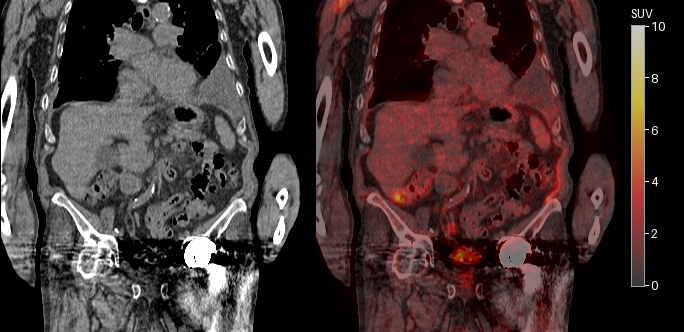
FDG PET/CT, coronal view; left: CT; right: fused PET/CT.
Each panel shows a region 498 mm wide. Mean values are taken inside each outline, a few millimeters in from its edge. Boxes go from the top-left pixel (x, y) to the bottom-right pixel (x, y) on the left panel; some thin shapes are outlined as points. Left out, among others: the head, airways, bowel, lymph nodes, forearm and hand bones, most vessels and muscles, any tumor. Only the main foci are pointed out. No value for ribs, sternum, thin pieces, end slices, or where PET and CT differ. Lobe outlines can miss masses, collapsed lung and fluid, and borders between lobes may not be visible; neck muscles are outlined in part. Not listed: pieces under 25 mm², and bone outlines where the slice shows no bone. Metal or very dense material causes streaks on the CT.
The plane lies in the middle of the trunk.
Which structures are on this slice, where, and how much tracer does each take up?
The gallbladder is at (96, 146) to (117, 168), SUVmean about 0.8, below the liver. Liver, (51, 101) to (154, 198), SUVmean about 1.9. Right lower lobe (53, 62) to (115, 106) and (82, 98) to (96, 98): SUVmean about 0.5, well below the liver. The right middle lobe is at (58, 49) to (119, 76), SUVmean about 0.7, well below the liver. Left upper lobe (160, 0) to (219, 76): SUVmean about 0.5, well below the liver. Right upper lobe, (62, 0) to (133, 55), SUVmean about 0.5, well below the liver. Pancreas, (129, 141) to (151, 172) and (168, 128) to (203, 140), SUVmean about 1.7, similar to the liver. Spleen (214, 116) to (234, 147): SUVmean about 2.6, above the liver. The stomach is at (166, 105) to (203, 130), SUVmean about 1.0, below the liver. The myocardium is at outline (169, 58) (184, 60) (195, 73) (195, 83) (191, 91) (183, 97) (161, 97) (155, 89) (156, 84) (165, 92) (175, 92) (180, 90) (188, 80) (185, 69) (179, 65) (167, 63), SUVmean about 1.8, similar to the liver. The left atrium is at (130, 53) to (164, 82), SUVmean about 1.5, below the liver. Right atrium, (118, 69) to (146, 95), SUVmean about 1.4, below the liver. The left ventricle is at (155, 64) to (187, 91), SUVmean about 1.9, similar to the liver. Aorta, (152, 4) to (169, 20), SUVmean about 1.6, below the liver. Left iliac artery: (185, 231) to (189, 235). Left common iliac artery at (159, 182) to (160, 187). Right iliac artery, outline (151, 182) (153, 182) (154, 188) (150, 196) (135, 207) (127, 207) and (115, 227) to (117, 232), SUVmean about 1.7, similar to the liver. Left external iliac vein at (179, 233) to (184, 239). Right iliac vein at (117, 229) to (123, 235). Inferior vena cava (118, 88) to (139, 108): SUVmean about 2.0, similar to the liver. The portal and splenic vein is at (113, 133) to (149, 142) and (162, 135) to (172, 142), SUVmean about 1.3, below the liver. The pulmonary artery is at (113, 36) to (149, 52) and (154, 24) to (172, 42), SUVmean about 1.6, below the liver. Right gluteus medius (51, 218) to (62, 245): SUVmean about 0.6. Left gluteus minimus (226, 216) to (241, 239): SUVmean about 0.6. The right gluteus minimus is at (58, 206) to (74, 248), SUVmean about 0.8. Left iliopsoas, outline (224, 208) (224, 211) (205, 232) (200, 235) (193, 233) (193, 229) (198, 223) (219, 214), SUVmean about 1.1. Right iliopsoas (75, 204) to (114, 233) and (80, 283) to (90, 297): SUVmean about 1.1. Left hip bone outline (235, 199) (242, 199) (245, 203) (245, 209) (243, 211) (242, 209) (241, 211) (235, 211) (219, 234) (219, 237) (211, 240) (215, 247) (209, 248) (205, 245) (198, 245) (193, 249) (189, 258) (185, 260) (184, 251) (182, 250) (185, 236) (201, 236) (214, 224) (216, 219) (223, 215): SUVmean about 1.5. The left pubic bone is at (160, 283) to (166, 297). Right ilium and acetabulum, outline (56, 191) (61, 191) (65, 198) (69, 199) (69, 202) (98, 233) (114, 236) (117, 248) (117, 267) (112, 260) (110, 262) (108, 255) (99, 248) (82, 245) (84, 236) (77, 228) (70, 212) (62, 205) (51, 200), SUVmean about 1.3. Right inferior pubic (ischiopubic) ramus at (132, 285) to (139, 297). Left femur (184, 240) to (214, 267): SUVmean about 0.4. Right femur (76, 248) to (111, 278): SUVmean about 1.0. The left humerus is at (258, 32) to (276, 76), SUVmean about 1.0. Right humerus, (1, 75) to (15, 158) and (1, 174) to (4, 185), SUVmean about 0.6. Vertebra: (139, 0) to (144, 1). The right ribs are at (65, 2) to (70, 12) and (60, 23) to (64, 33) and (57, 45) to (62, 55) and (51, 66) to (56, 82) and (42, 94) to (47, 110) and (45, 126) to (50, 142). The left ribs are at (215, 9) to (220, 20) and (220, 30) to (225, 40) and (226, 54) to (233, 68) and (237, 83) to (241, 95) and (239, 118) to (244, 130).
A focus of increased uptake lies at the level of the chest, 19 cm right of the midline, at (18, 0) to (33, 10); peak SUV 4.7 in this picture.
There is increased uptake outside the named organs at (137, 229) to (138, 232) (peak SUV 4.4 in this picture). Uptake is also increased at (140, 249) to (161, 260), (79, 191) to (90, 202) and (231, 195) to (234, 202) (highest among them: peak SUV 6.6 in this picture).